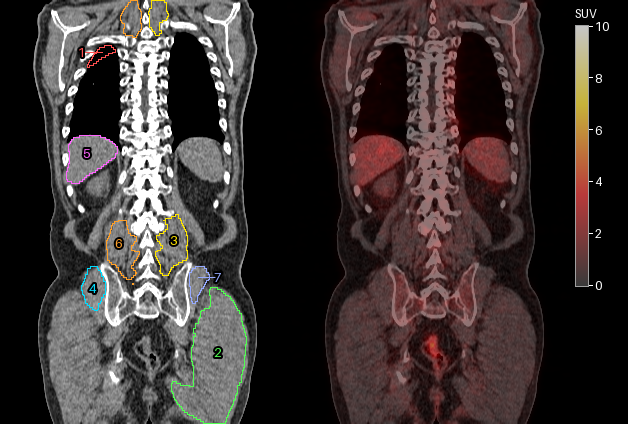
[18F]FDG PET/CT, coronal reformat; left: CT; right: fused PET/CT.
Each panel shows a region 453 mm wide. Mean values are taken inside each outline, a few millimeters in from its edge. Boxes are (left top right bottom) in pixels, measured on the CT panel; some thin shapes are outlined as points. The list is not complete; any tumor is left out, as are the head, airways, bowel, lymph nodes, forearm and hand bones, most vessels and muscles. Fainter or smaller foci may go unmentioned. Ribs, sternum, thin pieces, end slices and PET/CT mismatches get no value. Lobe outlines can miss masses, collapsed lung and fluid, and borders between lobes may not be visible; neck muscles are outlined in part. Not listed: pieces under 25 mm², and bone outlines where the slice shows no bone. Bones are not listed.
The plane lies in the back part of the trunk.
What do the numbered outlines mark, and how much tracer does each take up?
1: right upper lobe
2: left gluteus maximus, SUVmean 0.6
3: left deep back muscles, SUVmean 0.7
4: right gluteus medius, SUVmean 0.7
5: liver, SUVmean 2.2
6: right deep back muscles, SUVmean 0.7
7: left gluteus medius, SUVmean 0.6
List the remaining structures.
Right kidney: (85 169 108 196)
Left lower lobe: (167 43 223 149); SUVmean 0.4, well below the liver
Right lower lobe: (68 53 120 145); SUVmean 0.4, well below the liver
Left upper lobe: (175 34 202 50)
Spleen: (177 137 223 181); SUVmean 1.8, below the liver
Right gluteus maximus: (49 291 120 423); SUVmean 0.6
There is also increased uptake at (143 343 146 346) (peak SUV 4.7 in this picture), outside the named organs.